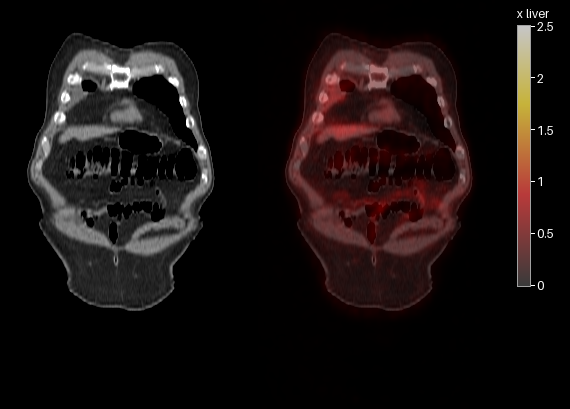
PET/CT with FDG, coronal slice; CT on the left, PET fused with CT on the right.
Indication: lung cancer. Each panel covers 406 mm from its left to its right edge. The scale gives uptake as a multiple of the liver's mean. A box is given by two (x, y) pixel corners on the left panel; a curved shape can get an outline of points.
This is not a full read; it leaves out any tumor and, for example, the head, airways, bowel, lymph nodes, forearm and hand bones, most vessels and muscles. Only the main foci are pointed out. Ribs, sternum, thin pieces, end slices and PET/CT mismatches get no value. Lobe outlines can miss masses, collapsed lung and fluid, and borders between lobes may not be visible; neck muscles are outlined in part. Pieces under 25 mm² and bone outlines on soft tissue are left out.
The plane lies in the front part of the trunk.
The liver is at (61, 128)-(116, 143). The left upper lobe is at outline (148, 78) (160, 78) (163, 84) (164, 81) (165, 84) (170, 84) (171, 87) (174, 87) (177, 102) (182, 112) (184, 127) (187, 131) (190, 131) (196, 146) (187, 143) (186, 139) (183, 139) (173, 130) (173, 125) (170, 121) (171, 116) (168, 115) (167, 111) (163, 111) (157, 102) (153, 102) (152, 99) (146, 99) (145, 96) (138, 96) (135, 93) (137, 84) (140, 81) (147, 81), mean uptake 0.1 times the liver's. Right upper lobe at (83, 84)-(93, 90). The stomach is at (118, 131)-(162, 152), mean uptake 0.1 times the liver's. The right ventricle is at (116, 103)-(141, 121). The sternum is at (111, 66)-(130, 86). Right ribs at (68, 75)-(80, 83) and (61, 94)-(69, 102) and (55, 112)-(64, 124). Left ribs at (156, 66)-(161, 71) and (169, 78)-(177, 86) and (179, 97)-(185, 105) and (186, 119)-(193, 127) and (199, 147)-(202, 149).